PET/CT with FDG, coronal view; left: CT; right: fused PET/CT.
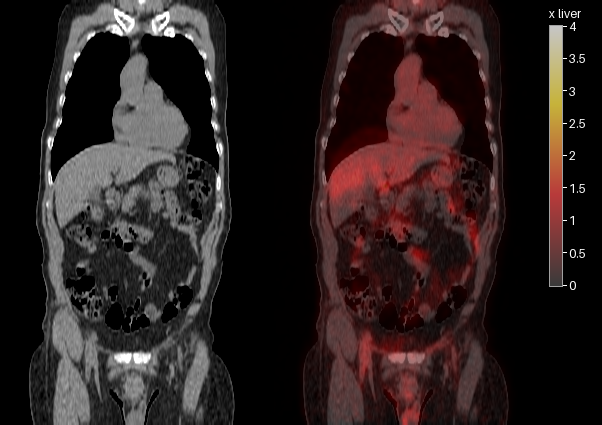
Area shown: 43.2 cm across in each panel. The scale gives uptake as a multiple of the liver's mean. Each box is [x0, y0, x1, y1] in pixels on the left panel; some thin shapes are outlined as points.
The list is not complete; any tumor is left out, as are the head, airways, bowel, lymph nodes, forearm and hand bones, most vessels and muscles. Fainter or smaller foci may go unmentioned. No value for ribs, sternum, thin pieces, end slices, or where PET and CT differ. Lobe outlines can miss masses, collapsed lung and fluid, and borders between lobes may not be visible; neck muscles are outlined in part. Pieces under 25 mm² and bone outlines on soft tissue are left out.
The plane lies in the front part of the trunk.
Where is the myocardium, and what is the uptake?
At [148, 103, 188, 149]; mean uptake 0.7 times the liver's.
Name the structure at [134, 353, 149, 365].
Left pubic bone near the pubic tubercle.
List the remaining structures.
Right external iliac or femoral artery: [85, 341, 90, 365]
Left clavicle: [151, 12, 169, 33]; mean uptake 0.3 times the liver's
Right ribs: [107, 25, 118, 33] and [88, 31, 93, 40] and [74, 53, 79, 61] and [65, 72, 70, 83] and [60, 94, 64, 105] and [56, 119, 61, 127] and [48, 137, 52, 149] and [48, 172, 52, 183]
Left upper lobe: [143, 34, 215, 149]; mean uptake 0.2 times the liver's
Right middle lobe: [62, 91, 118, 133]; mean uptake 0.2 times the liver's
Pancreas: [121, 184, 142, 211]; mean uptake 0.4 times the liver's
Right lower lobe: [52, 125, 112, 177]; mean uptake 0.4 times the liver's
Right atrium: [112, 97, 131, 143]; mean uptake 0.7 times the liver's
Right clavicle: [114, 9, 134, 33]; mean uptake 0.2 times the liver's
Left lower lobe: [189, 150, 218, 168]
Right upper lobe: [67, 31, 129, 96]; mean uptake 0.2 times the liver's
Right iliopsoas: [63, 319, 83, 358]; mean uptake 0.4 times the liver's
Stomach: [157, 166, 178, 186]; mean uptake 0.8 times the liver's
Left femoral artery: [178, 347, 181, 358]
Right ventricle: [129, 97, 162, 149]; mean uptake 0.8 times the liver's
Portal and splenic vein: [113, 169, 118, 174]
Pulmonary artery: [144, 81, 161, 99]; mean uptake 0.7 times the liver's
Liver: [55, 144, 172, 227]; here 0.9 times the whole liver's mean
Gallbladder: [89, 187, 99, 199]
Aorta: [120, 56, 148, 108]; mean uptake 0.8 times the liver's
Left ribs: [168, 28, 177, 36] and [186, 34, 191, 40] and [200, 50, 205, 58] and [205, 72, 210, 80] and [211, 97, 214, 108] and [211, 122, 216, 130] and [217, 144, 221, 155] and [217, 178, 219, 190]
Right femoral vein: [91, 347, 96, 361]
Left ventricle: [157, 109, 183, 146]; mean uptake 0.7 times the liver's
Right pubic bone near the pubic tubercle: [114, 353, 130, 361]